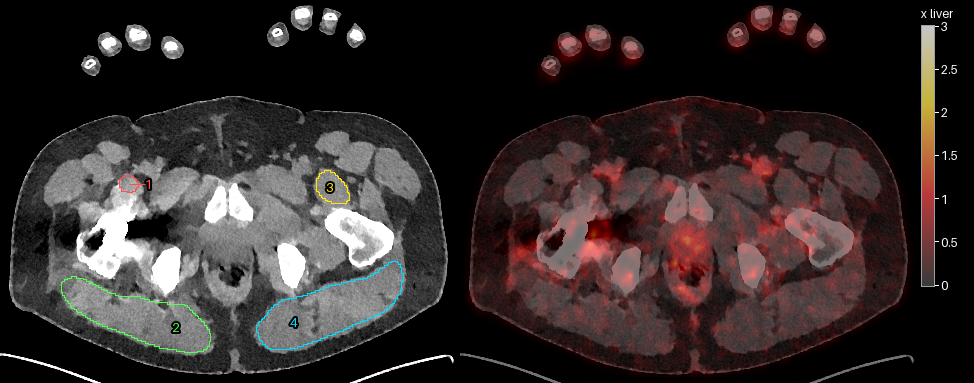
18F-FDG PET/CT, axial slice; CT on the left, PET fused with CT on the right.
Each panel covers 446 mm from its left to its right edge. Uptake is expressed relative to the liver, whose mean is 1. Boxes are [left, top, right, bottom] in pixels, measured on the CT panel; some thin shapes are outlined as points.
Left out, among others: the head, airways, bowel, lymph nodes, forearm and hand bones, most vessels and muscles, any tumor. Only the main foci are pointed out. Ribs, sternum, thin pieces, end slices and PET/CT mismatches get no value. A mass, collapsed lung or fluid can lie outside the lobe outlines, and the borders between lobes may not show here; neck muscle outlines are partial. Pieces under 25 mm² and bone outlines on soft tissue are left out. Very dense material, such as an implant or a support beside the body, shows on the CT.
Pelvis.
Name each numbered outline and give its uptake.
1: right iliopsoas, mean uptake 0.2 times the liver's
2: right gluteus maximus, mean uptake 0.2 times the liver's
3: left iliopsoas, mean uptake 0.2 times the liver's
4: left gluteus maximus, mean uptake 0.2 times the liver's
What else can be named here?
Right femoral artery: [142, 164, 147, 169]
Right femoral vein: [148, 165, 158, 175]
Left ischium: [278, 242, 304, 289]; mean uptake 0.4 times the liver's
Left pubic bone: [228, 184, 252, 223]; mean uptake 0.4 times the liver's
Right hip bone: [151, 247, 180, 294]; mean uptake 0.4 times the liver's
Right pubic body: [205, 184, 226, 221]; mean uptake 0.3 times the liver's
Left femur: [325, 207, 393, 266]; mean uptake 0.3 times the liver's
Right femur: [76, 212, 127, 277]; mean uptake 0.2 times the liver's